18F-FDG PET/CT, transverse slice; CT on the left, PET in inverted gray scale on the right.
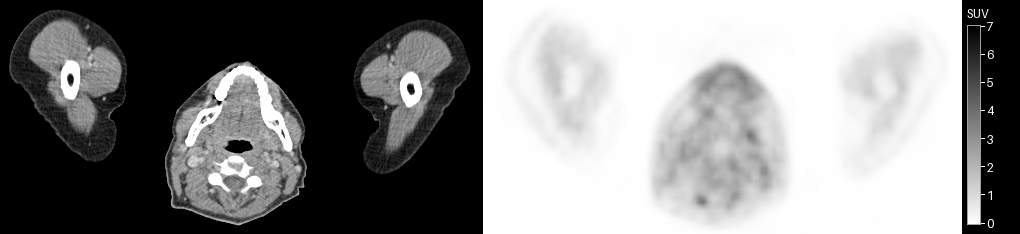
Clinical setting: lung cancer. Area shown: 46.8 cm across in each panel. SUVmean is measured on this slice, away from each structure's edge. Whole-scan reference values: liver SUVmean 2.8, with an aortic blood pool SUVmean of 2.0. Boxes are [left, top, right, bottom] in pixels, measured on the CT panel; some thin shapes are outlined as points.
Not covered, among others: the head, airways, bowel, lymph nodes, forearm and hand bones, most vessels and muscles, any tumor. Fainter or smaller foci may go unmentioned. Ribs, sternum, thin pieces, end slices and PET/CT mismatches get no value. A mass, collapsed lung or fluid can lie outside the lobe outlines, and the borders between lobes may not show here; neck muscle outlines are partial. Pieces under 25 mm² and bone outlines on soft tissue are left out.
Level of the upper cervical spine.
Left humerus, [400, 71, 421, 107], mean SUV 0.8. Right humerus [61, 60, 79, 99]: mean SUV 1.5. Cervical vertebrae (parts of two levels): [229, 156, 242, 161] and [218, 161, 234, 174] and [240, 164, 249, 175] and [209, 173, 220, 183] and [247, 176, 260, 186] and [215, 181, 228, 191] and [241, 184, 254, 192].